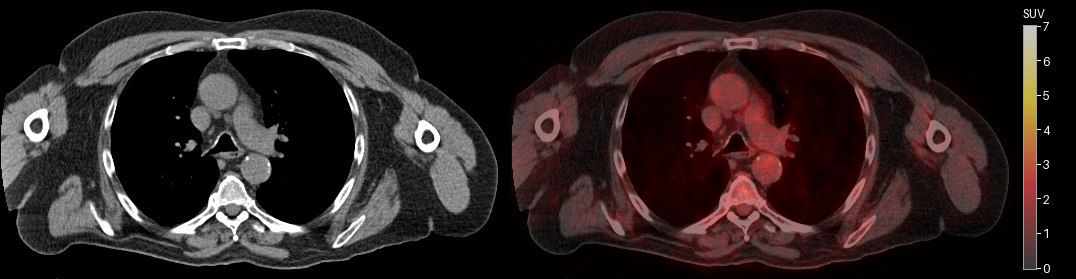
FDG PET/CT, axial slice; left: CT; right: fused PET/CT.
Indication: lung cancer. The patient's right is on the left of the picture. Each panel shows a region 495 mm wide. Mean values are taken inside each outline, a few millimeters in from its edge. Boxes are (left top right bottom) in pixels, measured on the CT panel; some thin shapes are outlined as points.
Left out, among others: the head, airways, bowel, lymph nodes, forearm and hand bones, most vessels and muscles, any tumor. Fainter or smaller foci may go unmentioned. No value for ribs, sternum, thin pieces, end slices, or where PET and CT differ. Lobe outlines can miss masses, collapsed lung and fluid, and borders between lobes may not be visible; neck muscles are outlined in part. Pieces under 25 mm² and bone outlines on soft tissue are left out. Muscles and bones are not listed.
Chest.
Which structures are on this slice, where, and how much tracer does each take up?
| Structure | Location | Uptake |
|---|---|---|
| left lower lobe | (257 163 340 222) | SUVmean 0.6 |
| right lower lobe | outline 217,172 207,199 190,218 173,224 158,222 180,211 214,179 | - |
| left upper lobe | (229 49 353 187) | SUVmean 0.5 |
| right upper lobe | (112 52 217 221) | SUVmean 0.5 |
| aorta | (198 74 237 110) and (240 154 270 184) | SUVmean 1.7 |
| pulmonary artery | (234 105 274 154) | SUVmean 1.7 |